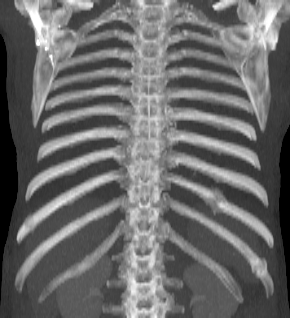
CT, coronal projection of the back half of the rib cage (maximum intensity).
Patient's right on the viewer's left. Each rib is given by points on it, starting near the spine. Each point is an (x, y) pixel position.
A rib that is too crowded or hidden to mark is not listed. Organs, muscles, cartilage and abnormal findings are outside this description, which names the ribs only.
Right 1st rib: (124, 8)
Left 1st rib: (182, 9) (202, 16)
Right 2nd rib: (123, 18) (82, 29)
Left 2nd rib: (181, 20) (202, 25)
Right 3rd rib: (122, 34) (101, 35) (81, 45)
Left 3rd rib: (180, 36) (201, 38) (220, 46)
Right 4th rib: (121, 54) (100, 55) (79, 59)
Left 4th rib: (179, 55) (200, 54) (221, 60)
Right 5th rib: (120, 73) (99, 74) (79, 77)
Left 5th rib: (179, 73) (200, 73) (220, 77)
Right 6th rib: (120, 91) (99, 92) (78, 96)
Left 6th rib: (178, 93) (199, 95) (219, 98)
Right 7th rib: (119, 111) (98, 109) (77, 115)
Left 7th rib: (177, 114) (198, 116) (219, 122)
Right 8th rib: (118, 133) (97, 133) (76, 139)
Left 8th rib: (176, 136) (197, 140) (217, 146)
Right 9th rib: (117, 153) (95, 156) (74, 166)
Left 9th rib: (174, 158) (195, 163) (215, 173)
Right 10th rib: (115, 175) (94, 183) (73, 193)
Left 10th rib: (173, 178) (194, 187) (215, 200)
Right 11th rib: (115, 203) (94, 214) (73, 226)
Left 11th rib: (173, 204) (194, 214) (215, 226)
Right 12th rib: (114, 234) (93, 258) (72, 270)
Left 12th rib: (173, 235) (193, 250) (214, 266)